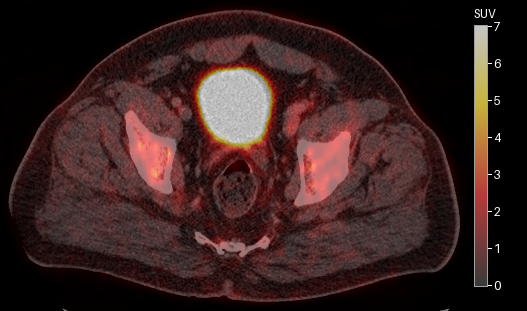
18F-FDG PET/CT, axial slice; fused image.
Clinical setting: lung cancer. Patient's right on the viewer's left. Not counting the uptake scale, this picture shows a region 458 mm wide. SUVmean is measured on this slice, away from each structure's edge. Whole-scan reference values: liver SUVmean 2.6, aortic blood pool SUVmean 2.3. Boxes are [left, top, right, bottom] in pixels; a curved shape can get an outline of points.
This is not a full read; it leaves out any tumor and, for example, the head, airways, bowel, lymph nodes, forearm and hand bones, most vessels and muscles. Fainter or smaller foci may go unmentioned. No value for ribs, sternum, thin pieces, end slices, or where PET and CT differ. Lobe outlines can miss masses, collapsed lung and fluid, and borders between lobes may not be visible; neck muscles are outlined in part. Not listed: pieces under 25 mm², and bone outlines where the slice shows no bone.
The slice passes through the pelvis.
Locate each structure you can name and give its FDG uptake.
Urinary bladder, [201, 70, 266, 142], peak above SUV 7, the top of the scale. The left external iliac artery is at [286, 103, 307, 114]. Right external iliac artery at [172, 98, 180, 106]. Left external iliac vein, [283, 114, 299, 136], SUVmean 1.9, below the liver. Right external iliac vein at [178, 106, 191, 120]. Left gluteus maximus [254, 203, 425, 280]: SUVmean 0.5. The right gluteus maximus is at [43, 175, 203, 274], SUVmean 0.5. Left gluteus medius [351, 141, 420, 214]: SUVmean 0.6. Right gluteus medius [55, 118, 114, 189]: SUVmean 0.6. Left gluteus minimus outline 369,135 380,138 373,165 345,199 332,203: SUVmean 0.7. The right gluteus minimus is at outline 104,112 110,112 116,118 117,139 142,183 127,179 107,153 100,126, SUVmean 0.8. Left iliopsoas [300, 103, 372, 139]: SUVmean 0.9. Right iliopsoas, [120, 87, 177, 136], SUVmean 0.8. Left ilium and acetabulum, [295, 130, 350, 205], SUVmean 1.9. The right ilium and acetabulum are at [124, 110, 176, 193], SUVmean 2.2. Sacrum: outline 197,232 217,244 221,241 234,241 251,246 264,237 268,238 268,243 263,248 255,246 243,256 237,250 218,253 211,243 198,242 195,237.